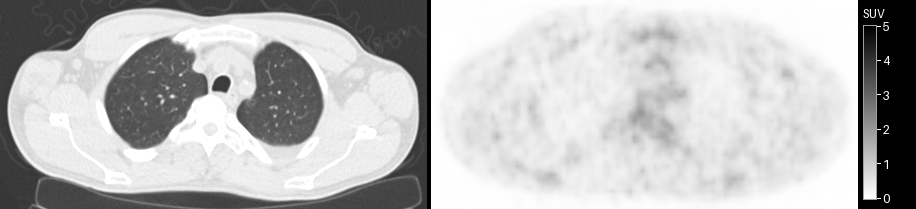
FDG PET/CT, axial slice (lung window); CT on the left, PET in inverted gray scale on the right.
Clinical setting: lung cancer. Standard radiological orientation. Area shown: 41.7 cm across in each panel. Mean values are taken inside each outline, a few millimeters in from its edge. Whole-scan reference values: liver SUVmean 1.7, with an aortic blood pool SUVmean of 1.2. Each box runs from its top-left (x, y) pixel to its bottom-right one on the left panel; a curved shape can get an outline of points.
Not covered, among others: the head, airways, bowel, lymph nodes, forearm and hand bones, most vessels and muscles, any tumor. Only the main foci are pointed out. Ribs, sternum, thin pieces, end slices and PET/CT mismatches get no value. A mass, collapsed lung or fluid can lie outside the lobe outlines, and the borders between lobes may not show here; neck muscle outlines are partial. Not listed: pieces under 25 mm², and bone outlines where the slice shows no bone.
Chest.
Structures:
Upper lobe of the left lung: (236, 41) to (322, 145); mean SUV 0.4, well below the liver
Upper lobe of the right lung: (104, 37) to (208, 148); mean SUV 0.3, well below the liver
Left paraspinal muscles: (212, 146) to (245, 174); mean SUV 0.5
Right paraspinal muscles: (170, 143) to (203, 174); mean SUV 0.5
Left scapula: outline (362, 125) (374, 129) (375, 135) (357, 139) (343, 158) (314, 178) (313, 187) (284, 186) (287, 180) (312, 175) (340, 158); mean SUV 0.9
Right scapula: outline (53, 113) (66, 114) (72, 138) (81, 151) (108, 170) (125, 174) (129, 181) (106, 182) (104, 171) (74, 146) (69, 132) (63, 126) (51, 123) (50, 116); mean SUV 0.8
Sternum: (195, 24) to (255, 45)
Vertebra: outline (204, 98) (216, 111) (223, 111) (225, 128) (240, 138) (242, 151) (238, 153) (222, 140) (216, 142) (209, 153) (199, 140) (178, 142) (180, 132) (195, 125) (196, 109); mean SUV 1.3
Right ribs: (173, 34) to (180, 39) and (119, 41) to (146, 63) and (96, 103) to (111, 133) and (169, 111) to (193, 140) and (124, 149) to (155, 160)
Left ribs: (303, 52) to (326, 96) and outline (230, 115) (257, 141) (268, 162) (246, 148) (238, 132) (227, 122) and (298, 138) to (317, 157)